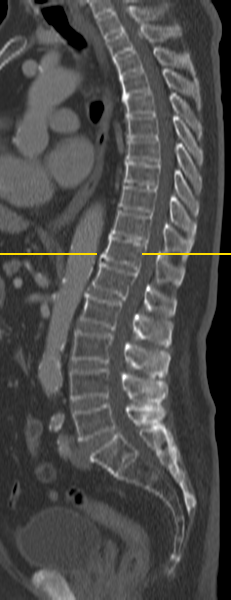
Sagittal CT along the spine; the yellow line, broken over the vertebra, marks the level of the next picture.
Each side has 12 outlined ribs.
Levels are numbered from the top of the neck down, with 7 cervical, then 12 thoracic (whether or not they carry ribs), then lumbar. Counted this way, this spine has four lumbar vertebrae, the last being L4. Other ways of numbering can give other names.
The slice is at T11.
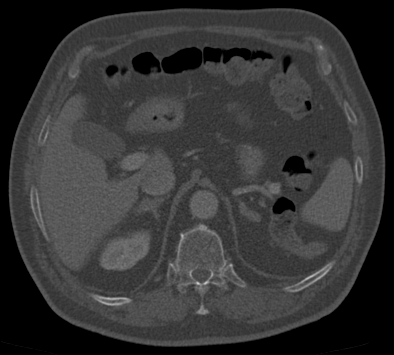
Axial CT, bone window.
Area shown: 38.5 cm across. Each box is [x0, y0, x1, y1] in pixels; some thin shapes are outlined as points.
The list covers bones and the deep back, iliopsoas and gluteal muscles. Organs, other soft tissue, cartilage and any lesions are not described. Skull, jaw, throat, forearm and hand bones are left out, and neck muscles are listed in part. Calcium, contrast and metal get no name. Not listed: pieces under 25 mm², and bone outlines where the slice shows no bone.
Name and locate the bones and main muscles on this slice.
Anatomy:
Part of T10: [198, 306, 208, 314]
T11 vertebra: [175, 224, 226, 292]
Left 8th rib: [343, 101, 356, 123]
Left 9th rib: [356, 156, 362, 181]
Left 10th rib: outline 332,261 335,261 335,263 331,265 330,269 307,286 298,290 285,289 298,284
Left 11th rib: [224, 264, 245, 286]
Right 8th rib: [38, 116, 50, 143]
Right 9th rib: [31, 185, 45, 235]
Right 10th rib: [91, 293, 130, 304]
Right 11th rib: [168, 264, 176, 277]
Left deep back muscles: [209, 290, 282, 318]
Right deep back muscles: [129, 291, 194, 321]